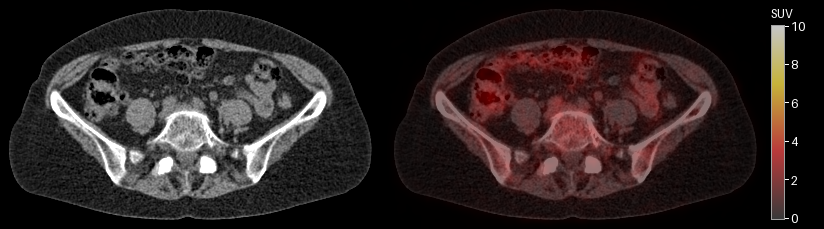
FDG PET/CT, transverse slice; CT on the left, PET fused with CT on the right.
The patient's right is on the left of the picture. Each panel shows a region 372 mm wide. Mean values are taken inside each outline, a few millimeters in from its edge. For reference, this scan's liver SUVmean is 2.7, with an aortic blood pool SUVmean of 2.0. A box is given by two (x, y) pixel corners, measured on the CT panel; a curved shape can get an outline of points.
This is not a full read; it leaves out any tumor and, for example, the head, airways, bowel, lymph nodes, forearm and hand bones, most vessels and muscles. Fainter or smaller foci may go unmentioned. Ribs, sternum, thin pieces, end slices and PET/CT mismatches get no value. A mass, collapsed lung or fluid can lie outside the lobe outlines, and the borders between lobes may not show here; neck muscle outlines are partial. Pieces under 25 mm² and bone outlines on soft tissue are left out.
Level of the iliac crests.
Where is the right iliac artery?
At (163, 95)-(175, 106).
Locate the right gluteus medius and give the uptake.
Outline (59, 120) (68, 121) (94, 141) (100, 154) (100, 162) (93, 159) (59, 126); SUVmean about 0.9.
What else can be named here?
Vertebra: (150, 111)-(225, 150) and (163, 164)-(169, 172) and (201, 164)-(211, 172); SUVmean about 2.0
Right deep back muscles: (129, 169)-(180, 197); SUVmean about 0.9
Left psoas: (220, 100)-(249, 126); SUVmean about 0.8
Left common iliac artery: (192, 98)-(206, 108)
Left ilium: outline (320, 89) (326, 94) (322, 111) (287, 131) (272, 144) (265, 171) (253, 183) (246, 173) (246, 146) (262, 140) (296, 117); SUVmean about 1.4
Left deep back muscles: (193, 172)-(242, 197); SUVmean about 0.8
Right ilium: outline (53, 89) (84, 123) (125, 149) (125, 174) (119, 185) (107, 173) (103, 155) (95, 141) (53, 110) (50, 105); SUVmean about 1.3
Left iliac vein: (175, 103)-(189, 108)
Right iliac vein: (158, 107)-(171, 119)
Left gluteus medius: outline (309, 120) (316, 120) (314, 128) (282, 157) (272, 160) (273, 147) (278, 140); SUVmean about 0.8
Sacrum: (130, 151)-(143, 163) and (232, 149)-(237, 157)
Right psoas: (126, 100)-(155, 130); SUVmean about 1.0